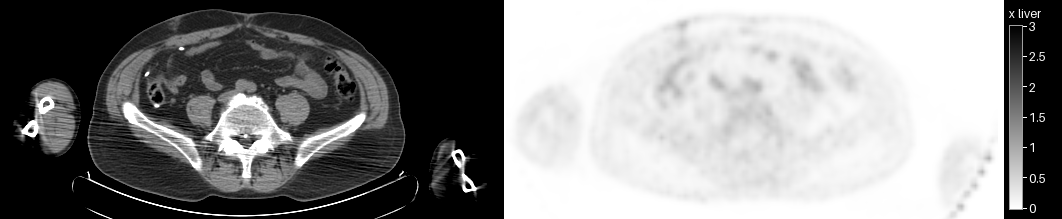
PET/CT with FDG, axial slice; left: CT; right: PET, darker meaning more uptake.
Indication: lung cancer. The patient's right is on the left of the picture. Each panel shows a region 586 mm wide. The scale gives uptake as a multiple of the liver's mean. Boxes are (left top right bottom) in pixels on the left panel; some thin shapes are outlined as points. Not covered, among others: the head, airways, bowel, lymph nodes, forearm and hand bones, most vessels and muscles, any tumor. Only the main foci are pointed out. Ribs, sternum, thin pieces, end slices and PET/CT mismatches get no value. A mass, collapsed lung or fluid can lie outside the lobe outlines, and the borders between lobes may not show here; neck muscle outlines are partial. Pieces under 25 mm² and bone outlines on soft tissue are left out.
Lower abdomen, at the iliac crests.
Outlined structures:
- Left common iliac artery: (246 82 256 92)
- Right common iliac artery: (236 80 245 90)
- Left deep back muscles: (253 158 292 189); mean uptake 0.3 times the liver's
- Right deep back muscles: (204 153 241 189); mean uptake 0.3 times the liver's
- Right gluteus medius: outline 135,129 169,144 183,159 179,161 142,142 133,135 132,131; mean uptake 0.3 times the liver's
- Left psoas: (276 94 307 124); mean uptake 0.3 times the liver's
- Right psoas: (187 97 213 125); mean uptake 0.3 times the liver's
- Left ilium: outline 361,114 364,115 363,121 353,131 327,143 301,165 296,164 304,141 336,129; mean uptake 0.3 times the liver's
- Right ilium: outline 127,102 153,123 190,139 200,159 200,169 197,170 173,145 130,122 123,112 123,105; mean uptake 0.3 times the liver's
- Vertebra: (206 104 290 176); mean uptake 0.5 times the liver's